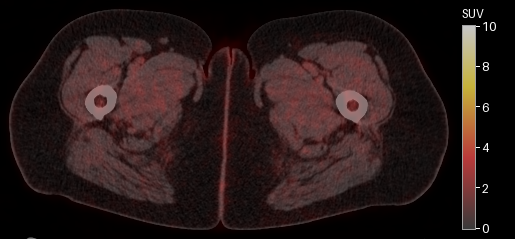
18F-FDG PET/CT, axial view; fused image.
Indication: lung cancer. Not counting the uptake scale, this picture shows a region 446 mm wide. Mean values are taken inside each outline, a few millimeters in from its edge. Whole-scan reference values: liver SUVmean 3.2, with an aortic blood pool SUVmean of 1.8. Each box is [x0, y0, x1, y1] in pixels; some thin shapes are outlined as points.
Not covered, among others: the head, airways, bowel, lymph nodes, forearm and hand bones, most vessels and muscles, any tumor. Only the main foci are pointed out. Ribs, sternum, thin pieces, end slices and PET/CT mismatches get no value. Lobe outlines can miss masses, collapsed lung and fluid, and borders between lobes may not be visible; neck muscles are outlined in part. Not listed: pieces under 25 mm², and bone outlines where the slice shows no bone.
Upper thighs.
Left gluteus maximus [275, 135, 374, 205]: SUVmean about 0.7. Right gluteus maximus [72, 131, 168, 199]: SUVmean about 0.7. Left femur [336, 90, 367, 121]: SUVmean about 1.1. Right femur [85, 85, 116, 118]: SUVmean about 1.0.